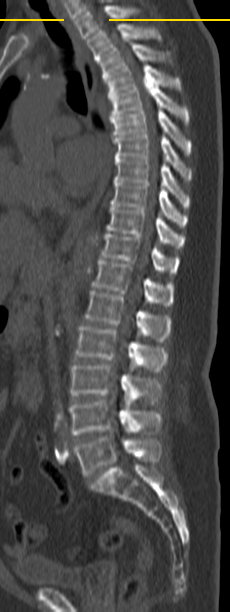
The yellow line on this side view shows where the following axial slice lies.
The line crosses the T1 vertebral body.
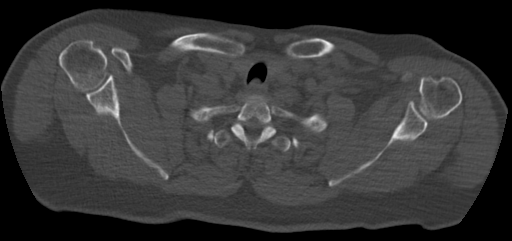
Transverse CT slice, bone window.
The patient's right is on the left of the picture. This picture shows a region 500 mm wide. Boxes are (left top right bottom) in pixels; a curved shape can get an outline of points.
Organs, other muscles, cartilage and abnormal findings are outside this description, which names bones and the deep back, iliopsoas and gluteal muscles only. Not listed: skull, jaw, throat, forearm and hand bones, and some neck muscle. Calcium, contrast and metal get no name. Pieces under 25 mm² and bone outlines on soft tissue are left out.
The T1 vertebra is at (237 101 270 123) and outline 234,125 238,130 243,130 245,136 251,141 257,139 261,131 270,130 271,127 274,128 274,133 258,143 254,149 248,149 244,142 232,132 231,128. Part of T2 at (215 130 230 146) and (272 136 290 150) and (235 124 242 129). Left 1st rib: (300 114 327 130) and (273 107 295 117). Left 2nd rib: (289 138 299 146). Right 1st rib: (192 106 237 120). Right 2nd rib at (207 130 217 139). The left clavicle is at (286 38 334 58). The right clavicle is at (171 33 243 55). Left humerus at (417 76 461 120). The right humerus is at (59 40 107 92). The left scapula is at outline 410,101 427,120 426,128 409,143 391,144 382,158 379,156 360,172 331,186 331,179 354,171 386,146. Right scapula: outline 109,74 120,90 119,115 123,129 131,142 167,174 165,179 135,154 118,124 111,118 101,118 87,99 86,93 98,87 and (111 47 132 73). The left deep back muscles are at (255 144 288 181). Right deep back muscles at (212 141 245 178).